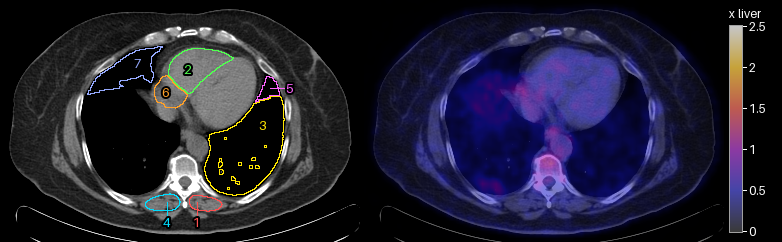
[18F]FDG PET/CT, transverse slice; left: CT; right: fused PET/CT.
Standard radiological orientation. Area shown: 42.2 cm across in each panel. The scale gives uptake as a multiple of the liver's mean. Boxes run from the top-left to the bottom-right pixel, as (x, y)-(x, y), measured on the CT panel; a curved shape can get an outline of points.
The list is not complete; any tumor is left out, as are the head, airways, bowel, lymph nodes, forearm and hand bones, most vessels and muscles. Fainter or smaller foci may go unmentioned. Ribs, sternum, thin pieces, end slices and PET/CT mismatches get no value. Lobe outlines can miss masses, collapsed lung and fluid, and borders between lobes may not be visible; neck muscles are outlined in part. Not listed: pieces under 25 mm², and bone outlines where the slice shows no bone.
The slice passes through the chest.
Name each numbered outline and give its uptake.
1: left deep back muscles, mean uptake 0.4 times the liver's
2: right ventricle, mean uptake 0.6 times the liver's
3: left lower lobe, mean uptake 0.3 times the liver's
4: right deep back muscles, mean uptake 0.3 times the liver's
5: left upper lobe
6: right atrium, mean uptake 0.7 times the liver's
7: right middle lobe, mean uptake 0.2 times the liver's
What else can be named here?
Right lower lobe: (82, 87)-(178, 193); mean uptake 0.3 times the liver's
Myocardium: outline (234, 58) (245, 59) (253, 66) (257, 82) (254, 98) (245, 113) (236, 121) (225, 126) (214, 126) (206, 118) (229, 115) (247, 98) (252, 85) (249, 67) (243, 63) (232, 66) (204, 93) (198, 107) (193, 101) (193, 92) (208, 76); mean uptake 0.4 times the liver's
Left ventricle: (199, 64)-(251, 117); mean uptake 0.5 times the liver's
Aorta: (186, 134)-(208, 156); mean uptake 0.7 times the liver's
Inferior vena cava: (156, 104)-(176, 121)
Sternum: (179, 30)-(197, 35)
Vertebrae (parts of two levels): (170, 155)-(198, 188) and (171, 188)-(196, 199)
Right ribs: (95, 59)-(111, 72) and (77, 95)-(82, 119) and (83, 143)-(91, 168) and (157, 175)-(171, 191) and (107, 191)-(132, 203)
Left ribs: (261, 63)-(276, 78) and (284, 99)-(290, 121) and (281, 138)-(288, 161) and (198, 176)-(217, 195) and (237, 183)-(269, 203)